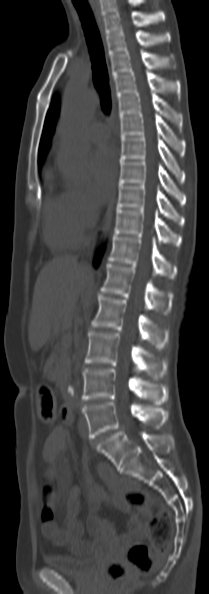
CT, side view through the middle of the spine, bone window.
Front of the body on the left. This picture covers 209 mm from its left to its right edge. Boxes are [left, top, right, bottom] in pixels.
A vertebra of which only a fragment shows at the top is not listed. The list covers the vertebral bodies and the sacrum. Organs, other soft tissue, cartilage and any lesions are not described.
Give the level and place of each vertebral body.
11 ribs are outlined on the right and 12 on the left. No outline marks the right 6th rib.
Numbering runs down from C1 and counts 12 vertebrae as thoracic, with or without ribs. That leaves four lumbar vertebrae above the sacrum. Other ways of numbering can give other names.
The vertebral bodies shown are:
C7: [101, 0, 116, 11] (cut by the top edge)
T1: [105, 15, 119, 30]
T2: [106, 33, 125, 50]
T3: [111, 54, 130, 71]
T4: [115, 75, 134, 93]
T5: [119, 94, 141, 113]
T6: [120, 117, 144, 134]
T7: [122, 138, 145, 158]
T8: [120, 162, 145, 182]
T9: [119, 186, 144, 206]
T10: [115, 212, 144, 233]
T11: [109, 237, 139, 263]
T12: [104, 265, 133, 293]
L1: [93, 297, 125, 326]
L2: [86, 333, 119, 362]
L3: [84, 369, 114, 398]
L4: [84, 402, 117, 434]
Sacrum and coccyx: [96, 429, 191, 584]